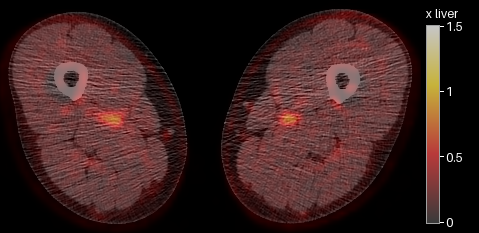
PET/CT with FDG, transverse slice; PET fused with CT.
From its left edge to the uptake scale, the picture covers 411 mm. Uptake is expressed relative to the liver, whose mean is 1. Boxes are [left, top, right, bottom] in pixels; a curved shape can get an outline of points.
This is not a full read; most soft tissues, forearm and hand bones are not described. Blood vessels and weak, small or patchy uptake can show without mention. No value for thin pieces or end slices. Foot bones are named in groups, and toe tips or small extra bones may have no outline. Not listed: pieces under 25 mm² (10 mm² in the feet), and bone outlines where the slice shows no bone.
Thighs.
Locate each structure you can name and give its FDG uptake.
[{"structure": "left femur", "location": "[325, 63, 360, 103]", "uptake": "mean uptake 0.1 times the liver's"}, {"structure": "right femur", "location": "[54, 61, 87, 100]", "uptake": "mean uptake 0.1 times the liver's"}]